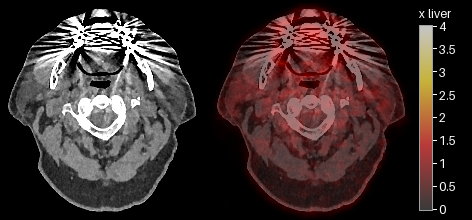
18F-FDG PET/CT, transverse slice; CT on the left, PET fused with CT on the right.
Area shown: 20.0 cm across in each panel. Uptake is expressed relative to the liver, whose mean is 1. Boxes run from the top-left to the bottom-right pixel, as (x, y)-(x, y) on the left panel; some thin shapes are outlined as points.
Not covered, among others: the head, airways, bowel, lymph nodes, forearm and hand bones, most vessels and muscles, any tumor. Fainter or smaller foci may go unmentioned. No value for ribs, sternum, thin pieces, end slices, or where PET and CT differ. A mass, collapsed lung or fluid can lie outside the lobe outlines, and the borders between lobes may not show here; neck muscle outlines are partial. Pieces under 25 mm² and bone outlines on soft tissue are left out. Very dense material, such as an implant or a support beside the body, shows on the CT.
Level of the upper cervical spine.
| Structure | Location |
|---|---|
| cervical vertebrae (parts of two levels) | (87, 93)-(115, 108) and (120, 98)-(124, 112) and (77, 100)-(87, 115) and (62, 104)-(70, 111) and (83, 121)-(121, 137) |